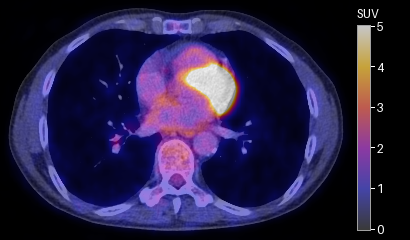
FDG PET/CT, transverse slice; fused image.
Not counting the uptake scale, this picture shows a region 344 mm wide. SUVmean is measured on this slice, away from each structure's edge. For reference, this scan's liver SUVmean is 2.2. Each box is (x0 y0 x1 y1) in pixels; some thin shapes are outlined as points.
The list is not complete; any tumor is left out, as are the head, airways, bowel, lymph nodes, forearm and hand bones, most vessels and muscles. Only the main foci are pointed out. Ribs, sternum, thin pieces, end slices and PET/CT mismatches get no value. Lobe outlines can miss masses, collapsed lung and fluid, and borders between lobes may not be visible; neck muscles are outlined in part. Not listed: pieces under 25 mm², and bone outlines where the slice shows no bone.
The slice passes through the chest.
Structures:
Left lower lobe: (203 84 308 205); SUVmean 0.4, well below the liver
Right lower lobe: (47 110 160 205); SUVmean 0.5, well below the liver
Right middle lobe: (49 30 177 115); SUVmean 0.4, well below the liver
Left upper lobe: (204 32 299 118); SUVmean 0.4, well below the liver
Myocardium: (192 70 233 103); above SUV 5, the top of the scale
Left atrium: (147 95 214 129); SUVmean 2.0, similar to the liver
Right atrium: (132 56 166 103); SUVmean 1.7, below the liver
Left ventricle: (184 78 213 98); above SUV 5, the top of the scale
Right ventricle: (164 44 219 72); SUVmean 2.3, similar to the liver
Aorta: (194 132 217 155) and (175 82 183 92); SUVmean 1.7, below the liver
Left deep back muscles: (181 199 220 220); SUVmean 0.9
Right deep back muscles: (132 198 173 218); SUVmean 0.9
Sternum: (162 20 192 33)
Vertebrae (parts of two levels): (144 140 206 206) and (173 198 180 211); SUVmean 2.1
Right ribs: (67 35 86 51) and (43 72 54 95) and (40 118 46 149) and (49 167 69 200) and (140 188 149 201) and (97 204 130 214)
Left ribs: (268 39 293 61) and (308 90 317 117) and (304 136 314 163) and (278 176 300 205) and (207 194 248 214)